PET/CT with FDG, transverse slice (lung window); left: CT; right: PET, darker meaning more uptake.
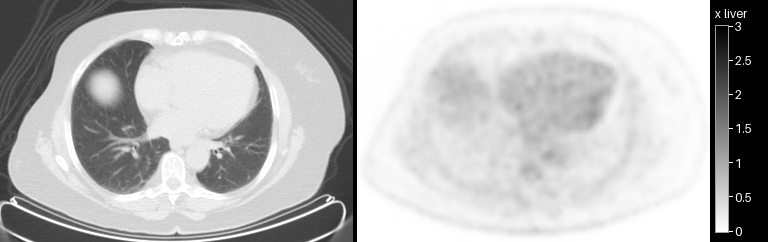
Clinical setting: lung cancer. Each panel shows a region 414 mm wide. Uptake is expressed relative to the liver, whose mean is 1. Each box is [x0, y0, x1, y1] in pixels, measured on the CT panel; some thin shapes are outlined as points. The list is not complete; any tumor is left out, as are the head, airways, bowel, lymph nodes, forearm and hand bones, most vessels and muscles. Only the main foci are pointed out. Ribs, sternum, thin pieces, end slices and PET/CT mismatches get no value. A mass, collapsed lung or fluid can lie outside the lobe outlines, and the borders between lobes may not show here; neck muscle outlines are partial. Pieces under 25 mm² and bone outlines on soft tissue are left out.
The slice passes through the chest.
Liver: [98, 80, 110, 93]. Left lower lobe, [197, 121, 271, 193], mean uptake 0.3 times the liver's. The right lower lobe is at [71, 85, 169, 194], mean uptake 0.4 times the liver's. Right middle lobe, [78, 40, 152, 104], mean uptake 0.3 times the liver's. Left upper lobe at outline 256,66 259,67 269,90 271,121 260,120 240,125 256,104 261,77. Myocardium outline 230,63 243,65 249,70 252,90 241,116 228,126 215,128 210,122 227,117 238,105 245,85 243,75 239,71 230,70 205,90 189,87 215,68: mean uptake 0.8 times the liver's. Left atrium, [155, 106, 209, 141], mean uptake 0.8 times the liver's. Right atrium [134, 67, 171, 111]: mean uptake 0.7 times the liver's. The left ventricle is at [185, 71, 244, 121], mean uptake 0.8 times the liver's. Right ventricle, [161, 50, 230, 87], mean uptake 0.7 times the liver's. The aorta is at [187, 145, 209, 168], mean uptake 0.8 times the liver's. Left deep back muscles [178, 196, 214, 211]: mean uptake 0.3 times the liver's. Right deep back muscles, [134, 196, 168, 213], mean uptake 0.4 times the liver's. Right scapula at [56, 156, 67, 169]. Sternum at [171, 36, 183, 44]. Vertebrae (parts of two levels), outline 168,155 175,155 182,161 183,181 197,196 191,196 184,191 163,191 149,197 151,191 163,181 162,163 and [169, 195, 177, 203], mean uptake 0.8 times the liver's. Right ribs: [71, 61, 88, 87] and outline 65,122 68,123 69,126 70,140 79,164 79,171 69,152 65,134 and [116, 188, 149, 200]. Left ribs: [235, 40, 254, 56] and [271, 87, 278, 117] and outline 273,143 276,145 272,161 264,176 256,183 and [194, 185, 224, 198].